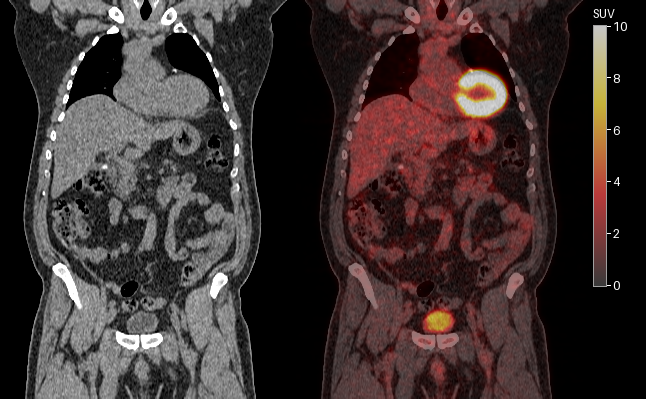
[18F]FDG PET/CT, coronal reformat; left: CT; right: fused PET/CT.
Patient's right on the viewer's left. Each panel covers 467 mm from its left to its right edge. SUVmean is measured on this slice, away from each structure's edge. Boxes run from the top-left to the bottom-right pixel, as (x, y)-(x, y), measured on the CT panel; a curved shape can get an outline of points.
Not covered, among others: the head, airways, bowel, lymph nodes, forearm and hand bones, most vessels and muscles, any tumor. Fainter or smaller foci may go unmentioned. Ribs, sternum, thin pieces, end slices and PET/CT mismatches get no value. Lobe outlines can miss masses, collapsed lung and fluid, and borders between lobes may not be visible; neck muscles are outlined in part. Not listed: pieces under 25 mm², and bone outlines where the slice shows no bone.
The plane lies in the middle of the trunk.
On this slice:
- Urinary bladder: (126, 311)-(157, 332); peak SUV 7.5 in this picture
- Gallbladder: (92, 163)-(99, 169)
- Liver: (51, 96)-(184, 198); SUVmean 2.2
- Right middle lobe: (66, 77)-(118, 104); SUVmean 0.7
- Left upper lobe: outline (173, 34) (187, 34) (194, 41) (197, 48) (203, 52) (217, 84) (218, 100) (210, 84) (201, 74) (190, 68) (176, 68) (171, 65) (165, 43) (166, 39); SUVmean 0.5
- Right upper lobe: (75, 34)-(122, 78); SUVmean 0.6
- Pancreas: (115, 167)-(136, 199) and (163, 161)-(179, 173); SUVmean 1.8
- Stomach: (173, 124)-(200, 154); SUVmean 2.1
- Left thyroid lobe: (145, 11)-(156, 29)
- Right thyroid lobe: (132, 6)-(144, 29)
- Myocardium: outline (178, 73) (189, 73) (197, 77) (203, 82) (208, 94) (208, 102) (203, 110) (186, 117) (169, 115) (158, 106) (154, 98) (164, 97) (177, 111) (191, 111) (201, 104) (204, 94) (195, 81) (180, 78) (173, 81) (166, 89) (160, 85) (159, 81) (161, 79); above SUV 10, the top of the scale
- Right atrium: (113, 77)-(149, 113); SUVmean 1.9
- Left ventricle: (154, 79)-(203, 110); SUVmean 7.1
- Right ventricle: (148, 97)-(166, 115)
- Aorta: (124, 41)-(153, 93) and (143, 214)-(156, 244); SUVmean 1.9
- Left external iliac artery: (171, 303)-(178, 314)
- Right iliac artery: (108, 300)-(114, 306)
- Left external iliac or femoral vein: outline (173, 311) (178, 318) (179, 331) (182, 337) (182, 342) (184, 343) (184, 346) (182, 347) (178, 344) (176, 330) (174, 329) (173, 324) (171, 323) (171, 317) (169, 316)
- Right external iliac or femoral vein: (106, 307)-(115, 323)
- Portal and splenic vein: (108, 148)-(135, 169) and (157, 169)-(163, 173); SUVmean 1.8
- Pulmonary artery: (144, 60)-(163, 78); SUVmean 1.6
- Right gluteus medius: (49, 294)-(54, 310)
- Right gluteus minimus: (57, 279)-(68, 310); SUVmean 0.6
- Left iliopsoas: (182, 281)-(212, 347); SUVmean 0.7
- Right iliopsoas: (69, 275)-(106, 353); SUVmean 0.8
- Left pubic bone: (141, 333)-(161, 349); SUVmean 1.5
- Left ilium: (211, 272)-(226, 297); SUVmean 1.3
- Right ilium: outline (58, 262) (64, 264) (67, 268) (76, 290) (78, 302) (70, 297) (65, 281) (53, 271) (53, 266); SUVmean 1.2
- Right pubic bone: (116, 332)-(138, 349); SUVmean 1.6
- Left clavicle: (161, 7)-(175, 23); SUVmean 1.7
- Right clavicle: (109, 7)-(123, 23); SUVmean 1.2
- Right ribs: (107, 26)-(117, 33) and (93, 37)-(97, 46) and (79, 52)-(83, 59) and (71, 67)-(76, 74) and (68, 81)-(71, 89) and (63, 96)-(67, 104) and (58, 112)-(62, 121) and (51, 131)-(54, 139) and (46, 150)-(50, 158) and (45, 170)-(48, 175)
- Left ribs: (173, 24)-(186, 33) and (193, 36)-(198, 44) and (206, 52)-(210, 61) and (213, 67)-(217, 78) and (218, 86)-(222, 96) and (223, 103)-(227, 111) and (230, 120)-(236, 128) and (235, 144)-(237, 154) and (230, 169)-(236, 175)